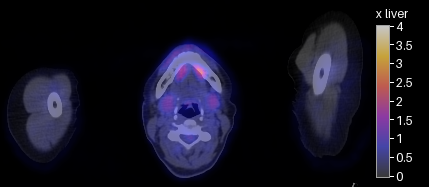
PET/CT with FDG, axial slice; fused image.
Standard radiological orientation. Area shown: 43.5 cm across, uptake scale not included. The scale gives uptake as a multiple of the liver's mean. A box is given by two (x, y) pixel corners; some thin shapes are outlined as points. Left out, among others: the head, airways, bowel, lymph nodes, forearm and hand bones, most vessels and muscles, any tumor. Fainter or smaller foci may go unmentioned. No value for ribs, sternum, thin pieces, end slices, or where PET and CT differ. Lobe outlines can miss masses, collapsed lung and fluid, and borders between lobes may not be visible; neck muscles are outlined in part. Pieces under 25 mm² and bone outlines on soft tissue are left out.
Level of the middle cervical spine.
Left humerus (313, 54)-(330, 92): mean uptake 0.4 times the liver's. Right humerus, (48, 92)-(61, 116), mean uptake 0.3 times the liver's. Cervical vertebrae (parts of two levels): (185, 120)-(194, 124) and outline (174, 123) (189, 130) (199, 126) (203, 133) (209, 135) (209, 138) (200, 139) (186, 148) (179, 141) (172, 140) (168, 136) (171, 131) (178, 129) (173, 125).
A focus of increased uptake lies at the level of the middle of the neck, over 4 cm in front of the spine, at (194, 66)-(205, 77); peak uptake 2.2 times the liver's mean. There is a focus of increased uptake at the level of the middle of the neck, over 4 cm in front of the spine, near the midline (peak uptake 1.7 times the liver's mean), at (178, 66)-(185, 77).